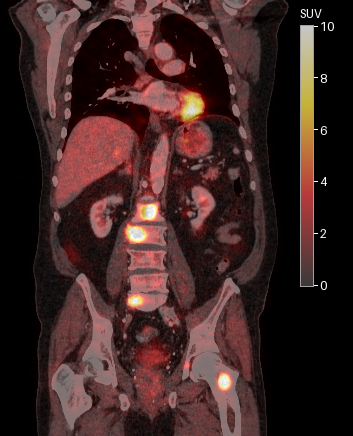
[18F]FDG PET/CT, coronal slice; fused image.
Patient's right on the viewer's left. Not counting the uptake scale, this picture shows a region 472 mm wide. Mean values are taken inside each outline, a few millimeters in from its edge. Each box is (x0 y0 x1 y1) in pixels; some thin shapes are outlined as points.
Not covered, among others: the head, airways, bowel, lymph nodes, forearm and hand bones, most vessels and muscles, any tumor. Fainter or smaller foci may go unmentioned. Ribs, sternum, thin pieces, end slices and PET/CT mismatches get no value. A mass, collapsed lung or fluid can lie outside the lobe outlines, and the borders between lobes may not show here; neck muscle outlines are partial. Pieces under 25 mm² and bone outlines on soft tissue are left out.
The plane lies in the middle of the trunk.
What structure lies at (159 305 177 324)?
Left iliac vein.
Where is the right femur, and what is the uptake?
At (51 358 102 428); SUVmean 0.7.
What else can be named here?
Aorta: (150 133 168 192) and (154 43 172 58); SUVmean 1.9, below the liver
Left scapula: (222 2 236 15)
Myocardium: (178 91 203 115); SUVmean 8.0, well above the liver
Left femur: (192 352 240 435); SUVmean 0.8 outside the focus
Left humerus: (222 0 249 8); SUVmean 0.6
Right iliopsoas: (92 286 111 314); SUVmean 0.7
Left kidney: (190 186 214 230) and (180 193 184 200); SUVmean 2.5, similar to the liver
Liver: (56 116 132 207); SUVmean 2.4
Left lower lobe: (203 89 238 124)
Stomach: (176 120 212 158); SUVmean 2.6, similar to the liver
Portal and splenic vein: (191 163 203 169)
Left gluteus medius: (225 293 247 361); SUVmean 1.5
Right inferior pubic (ischiopubic) ramus and ischium: (118 393 128 409)
Right adrenal gland: (119 163 130 174)
Sacrum: (127 292 165 311); SUVmean 1.8 away from the focus
Left adrenal gland: (173 166 181 173)
Right clavicle: (73 0 89 8); SUVmean 0.8
Right kidney: (89 195 122 237); SUVmean 2.1, similar to the liver
Right psoas: (106 225 127 292); SUVmean 0.9
Right ilium and acetabulum: outline 81,273 85,275 90,289 90,296 97,312 102,317 109,319 111,323 109,346 111,359 114,363 114,376 116,377 116,386 114,387 98,381 96,377 100,367 97,363 87,361 84,357 86,349 92,341 93,319 82,286 76,280; SUVmean 1.1
Vertebrae (parts of 9 levels): (126 0 133 2) and (115 0 133 10) and (147 0 163 8) and (143 11 147 14) and (131 14 152 30) and (136 32 150 45) and (141 195 152 198) and (131 203 163 220) and (129 225 165 244) and (126 249 165 269) and (129 273 167 292); SUVmean 2.3 away from the foci
Left psoas: (166 225 191 304); SUVmean 1.1
Urinary bladder: (142 350 162 364); peak SUV 3.8 in this picture
Left inferior pubic (ischiopubic) ramus: (168 392 176 407)
Right gluteus minimus: outline 89,321 91,326 90,342 80,359 68,363 68,360 72,360 77,354 84,341
Left ilium and acetabulum: outline 228,277 238,287 238,291 234,291 227,298 216,317 212,332 213,342 218,349 216,356 205,354 198,357 188,367 194,379 189,376 182,378 190,342 190,332 211,312 220,297 225,279; SUVmean 1.2
Pancreas: (202 167 219 179); SUVmean 2.0, below the liver
Right upper lobe: (73 19 135 76); SUVmean 0.5, well below the liver
Right ribs: (110 15 128 20) and (87 22 99 30) and (74 41 80 50) and (68 56 73 65) and (65 74 70 83) and (65 92 70 100) and (65 108 69 117) and (62 127 66 136) and (57 148 61 160) and (53 176 56 185) and (53 212 58 220)
Left upper lobe: (159 13 228 97); SUVmean 0.5, well below the liver
Right gluteus medius: (53 283 85 365); SUVmean 1.1
Right scapula: outline 75,6 78,9 78,16 67,24 59,43 52,91 54,101 54,115 52,117 49,113 46,89 50,44 50,36 46,29 46,24 50,23 60,11 67,11 and (37 0 53 3); SUVmean 1.1
Left ribs: (162 0 182 13) and (153 14 158 19) and (196 22 207 27) and (213 37 219 43) and (219 48 226 55) and (225 63 230 72) and (229 84 234 93) and (232 104 238 115) and (239 126 245 137) and (245 150 250 160) and (251 180 254 188)
Pulmonary artery: (164 61 180 75); SUVmean 1.8, below the liver
Left iliopsoas: (187 289 219 327); SUVmean 1.1
Right lower lobe: (67 71 147 136); SUVmean 0.6, well below the liver
Left atrium: (142 84 177 109); SUVmean 1.6, below the liver
Right humerus: (37 2 56 23); SUVmean 0.5
Left gluteus minimus: (214 315 232 362); SUVmean 1.1
Focal uptake in the spine, at (139 203 157 220): peak above SUV 10, the top of the scale. Focal uptake at the edge of the spine, at (125 225 147 242): peak above SUV 10, the top of the scale. Focal uptake in the left femur, at (217 373 230 389): peak above SUV 10, the top of the scale. Focal uptake in the sacrum, at (127 294 143 306): peak above SUV 10, the top of the scale.